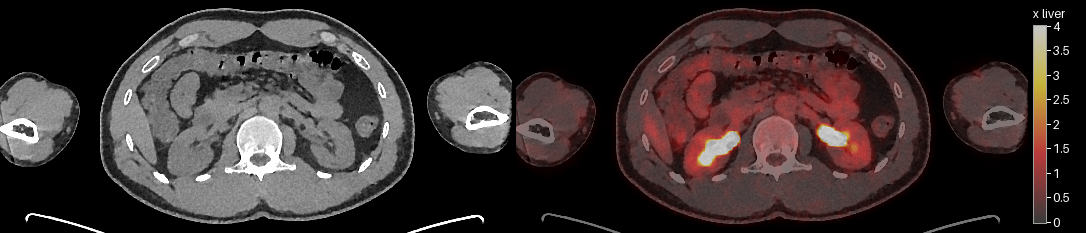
18F-FDG PET/CT, axial view; CT on the left, PET fused with CT on the right.
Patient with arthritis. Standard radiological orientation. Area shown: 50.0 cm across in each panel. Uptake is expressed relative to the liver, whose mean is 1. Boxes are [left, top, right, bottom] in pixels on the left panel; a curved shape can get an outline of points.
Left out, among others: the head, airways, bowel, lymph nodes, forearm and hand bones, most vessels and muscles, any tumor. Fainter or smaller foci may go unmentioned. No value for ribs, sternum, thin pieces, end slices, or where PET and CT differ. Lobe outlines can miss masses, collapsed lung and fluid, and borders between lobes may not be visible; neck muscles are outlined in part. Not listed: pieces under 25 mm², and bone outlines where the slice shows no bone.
The slice passes through the abdomen.
Outlined structures:
Left kidney: [310, 121, 354, 168]; mean uptake 1.1 times the liver's
Right kidney: [167, 128, 211, 174]; mean uptake 2.7 times the liver's
Liver: [129, 100, 154, 160]; here 0.8 times the whole liver's mean
Pancreas: [207, 91, 241, 110]; mean uptake 0.6 times the liver's
Aorta: [259, 95, 277, 114]; mean uptake 0.8 times the liver's
Inferior vena cava: [226, 103, 243, 124]; mean uptake 0.7 times the liver's
Left deep back muscles: [266, 170, 350, 208]; mean uptake 0.2 times the liver's
Right deep back muscles: [177, 176, 257, 211]; mean uptake 0.2 times the liver's
Left psoas: [283, 127, 293, 155]
Right psoas: [223, 133, 234, 160]
Left humerus: [465, 106, 509, 130]; mean uptake 0.1 times the liver's
Right humerus: [0, 118, 39, 143]; mean uptake 0.1 times the liver's
Vertebra: [227, 115, 286, 182]; mean uptake 0.7 times the liver's
Right ribs: [143, 56, 157, 72] and [124, 90, 131, 103] and [126, 135, 133, 149] and [154, 172, 168, 183] and [197, 173, 210, 180]
Left ribs: [355, 55, 368, 69] and [378, 83, 385, 97] and [383, 123, 388, 137] and [358, 158, 371, 171] and [317, 172, 330, 177]
Increased uptake in or close to the left kidney lies at [301, 124, 332, 146]; peak over 4 x liver, where the scale ends. On PET there is increased uptake at [181, 131, 223, 165], in or next to the right kidney (peak over 4 x liver, where the scale ends).